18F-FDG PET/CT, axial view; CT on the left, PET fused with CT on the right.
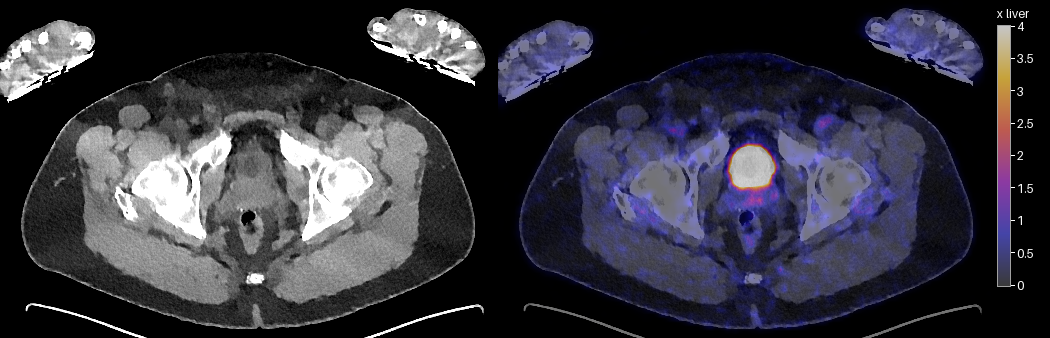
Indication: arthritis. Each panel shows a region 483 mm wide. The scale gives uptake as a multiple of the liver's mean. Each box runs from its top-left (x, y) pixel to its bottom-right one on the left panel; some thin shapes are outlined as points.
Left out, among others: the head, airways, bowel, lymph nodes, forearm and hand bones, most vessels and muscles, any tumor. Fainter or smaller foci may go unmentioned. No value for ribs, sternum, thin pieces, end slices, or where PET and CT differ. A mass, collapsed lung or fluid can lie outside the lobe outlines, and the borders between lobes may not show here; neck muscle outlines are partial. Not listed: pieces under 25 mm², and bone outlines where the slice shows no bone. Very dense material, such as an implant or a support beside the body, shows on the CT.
Pelvis.
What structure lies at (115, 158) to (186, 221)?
Right femur, mean uptake 0.1 times the liver's.
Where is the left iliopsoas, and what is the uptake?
At (332, 123) to (368, 156); mean uptake 0.3 times the liver's.
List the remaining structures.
Coccyx or lowest sacrum: (247, 273) to (263, 283)
Left gluteus medius: (378, 197) to (407, 221)
Right hip bone: outline (227, 129) (238, 133) (241, 140) (223, 163) (214, 167) (206, 164) (198, 175) (198, 221) (205, 233) (205, 237) (199, 240) (164, 220) (158, 214) (158, 208) (189, 194) (192, 179) (183, 161); mean uptake 0.3 times the liver's
Left femur: (322, 156) to (374, 207); mean uptake 0.1 times the liver's
Right femoral artery: (163, 119) to (171, 128)
Left femoral artery: (331, 116) to (339, 125)
Right gluteus maximus: (89, 214) to (231, 301); mean uptake 0.2 times the liver's
Urinary bladder: (238, 147) to (271, 177); peak over 4 x liver, where the scale ends
Left hip bone around the acetabulum: outline (275, 127) (284, 127) (296, 141) (331, 159) (329, 166) (321, 168) (318, 190) (350, 210) (346, 217) (307, 240) (302, 238) (302, 230) (310, 212) (310, 175) (306, 166) (296, 167) (288, 163) (275, 142) (265, 135); mean uptake 0.4 times the liver's
Right gluteus medius: (89, 174) to (116, 218); mean uptake 0.3 times the liver's
Right iliopsoas: (134, 129) to (168, 152); mean uptake 0.2 times the liver's
Left femoral vein: (315, 119) to (330, 136)
Left gluteus maximus: (277, 208) to (414, 299); mean uptake 0.2 times the liver's
Right femoral vein: (174, 120) to (188, 136)
Increased uptake in or close to the urinary bladder lies at (230, 144) to (278, 190); peak over 4 x liver, where the scale ends. The bladder's area of uptake on PET is larger than its outline on the CT.